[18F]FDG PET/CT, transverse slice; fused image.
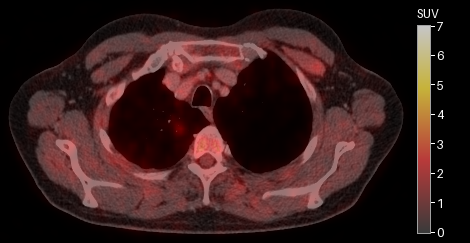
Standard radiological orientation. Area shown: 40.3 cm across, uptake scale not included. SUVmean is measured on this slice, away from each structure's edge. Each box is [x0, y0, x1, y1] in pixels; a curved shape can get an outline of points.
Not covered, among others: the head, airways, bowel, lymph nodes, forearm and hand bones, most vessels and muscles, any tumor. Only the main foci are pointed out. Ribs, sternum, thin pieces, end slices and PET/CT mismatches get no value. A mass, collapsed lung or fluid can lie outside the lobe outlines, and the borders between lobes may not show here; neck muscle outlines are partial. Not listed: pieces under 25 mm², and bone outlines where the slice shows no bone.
The slice passes through the chest.
Outlined structures:
- Upper lobe of the left lung: [214, 57, 310, 170]; mean SUV 0.3
- Upper lobe of the right lung: [110, 71, 206, 167]; mean SUV 0.5
- Left paraspinal muscles: [213, 174, 243, 201]; mean SUV 1.1
- Right paraspinal muscles: [168, 171, 201, 201]; mean SUV 0.8
- Right clavicle: [171, 56, 183, 70]
- Left scapula: outline 341,141 351,141 354,145 340,155 334,171 321,185 319,196 322,201 319,205 309,207 306,195 276,193 312,184 322,177 330,169 335,147; mean SUV 1.0
- Right scapula: outline 58,139 67,139 74,144 79,165 89,177 118,186 94,187 92,194 96,206 84,204 83,186 72,169 69,156 56,144; mean SUV 1.2
- Sternum: [178, 40, 243, 62]
- Vertebra: outline 204,129 220,134 223,145 220,164 226,168 210,180 207,204 204,204 204,182 188,167 195,163 209,169 218,162 209,152 194,158 194,140; mean SUV 2.4
- Right ribs: outline 170,42 178,42 177,52 157,70 133,79 133,74 140,71 153,54 and [107, 85, 123, 105] and [101, 129, 110, 152] and [136, 173, 167, 178]
- Left ribs: [242, 43, 266, 58] and [298, 71, 315, 101] and [302, 137, 317, 162] and [225, 147, 229, 153]